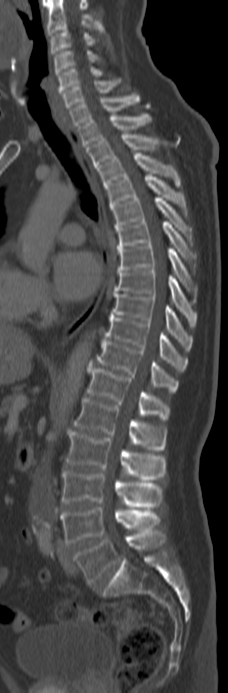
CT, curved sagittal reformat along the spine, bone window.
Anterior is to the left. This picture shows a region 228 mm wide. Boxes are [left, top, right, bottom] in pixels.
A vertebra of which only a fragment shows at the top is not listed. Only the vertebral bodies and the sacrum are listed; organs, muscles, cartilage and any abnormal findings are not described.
[{"structure": "C2", "location": "[48, 0, 67, 35] (cut by the top edge)"}, {"structure": "C3", "location": "[51, 33, 71, 50]"}, {"structure": "C4", "location": "[54, 52, 72, 68]"}, {"structure": "C5", "location": "[60, 70, 77, 86]"}, {"structure": "C6", "location": "[64, 87, 81, 104]"}, {"structure": "C7", "location": "[71, 105, 89, 122]"}, {"structure": "T1", "location": "[79, 123, 99, 142]"}, {"structure": "T2", "location": "[89, 141, 112, 162]"}, {"structure": "T3", "location": "[99, 161, 122, 182]"}, {"structure": "T4", "location": "[107, 180, 133, 202]"}, {"structure": "T5", "location": "[113, 201, 142, 224]"}, {"structure": "T6", "location": "[118, 224, 148, 245]"}, {"structure": "T7", "location": "[120, 247, 154, 269]"}, {"structure": "T8", "location": "[118, 273, 154, 293]"}, {"structure": "T9", "location": "[115, 294, 153, 320]"}, {"structure": "T10", "location": "[109, 319, 148, 347]"}, {"structure": "T11", "location": "[100, 342, 140, 372]"}, {"structure": "T12", "location": "[89, 369, 128, 399]"}, {"structure": "L1", "location": "[76, 400, 116, 431]"}, {"structure": "L2", "location": "[69, 433, 111, 464]"}, {"structure": "L3", "location": "[63, 474, 103, 500]"}, {"structure": "L4", "location": "[63, 509, 103, 542]"}, {"structure": "L5", "location": "[76, 540, 116, 579]"}, {"structure": "sacrum and coccyx", "location": "[104, 555, 190, 677]"}]